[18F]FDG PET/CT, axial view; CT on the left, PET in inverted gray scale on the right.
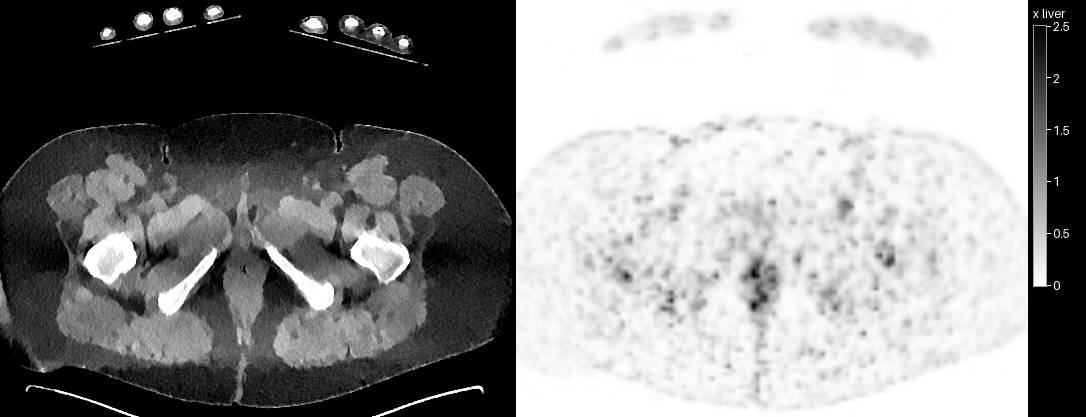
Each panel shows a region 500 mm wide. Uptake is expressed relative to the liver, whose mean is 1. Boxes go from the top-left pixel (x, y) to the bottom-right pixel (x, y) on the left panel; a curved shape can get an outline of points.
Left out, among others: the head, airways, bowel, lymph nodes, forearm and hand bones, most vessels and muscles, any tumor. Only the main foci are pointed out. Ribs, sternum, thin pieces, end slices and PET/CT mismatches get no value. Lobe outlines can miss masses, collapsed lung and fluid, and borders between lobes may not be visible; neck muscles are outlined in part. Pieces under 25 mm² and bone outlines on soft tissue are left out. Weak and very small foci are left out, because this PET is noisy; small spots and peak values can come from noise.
Pelvis.
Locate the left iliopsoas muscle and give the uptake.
At (345, 207) to (365, 229); about 0.2 x liver.
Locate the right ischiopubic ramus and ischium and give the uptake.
Outline (213, 249) (214, 259) (189, 289) (182, 304) (174, 313) (164, 313) (159, 307) (159, 295) (185, 280); about 0.5 x liver.
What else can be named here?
Right femur: (84, 232) to (135, 284); about 0.5 x liver
Right iliopsoas muscle: (131, 223) to (137, 234)
Left femur: (351, 232) to (409, 282); about 0.6 x liver
Left ischiopubic ramus and ischium: outline (261, 242) (277, 249) (307, 279) (329, 283) (334, 289) (331, 305) (316, 311) (308, 304) (304, 292) (270, 258) (267, 249) (259, 244); about 0.6 x liver
Left gluteus maximus: (277, 277) to (422, 363); about 0.2 x liver
Right gluteus maximus: (64, 281) to (208, 360); about 0.2 x liver